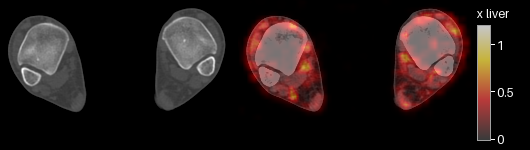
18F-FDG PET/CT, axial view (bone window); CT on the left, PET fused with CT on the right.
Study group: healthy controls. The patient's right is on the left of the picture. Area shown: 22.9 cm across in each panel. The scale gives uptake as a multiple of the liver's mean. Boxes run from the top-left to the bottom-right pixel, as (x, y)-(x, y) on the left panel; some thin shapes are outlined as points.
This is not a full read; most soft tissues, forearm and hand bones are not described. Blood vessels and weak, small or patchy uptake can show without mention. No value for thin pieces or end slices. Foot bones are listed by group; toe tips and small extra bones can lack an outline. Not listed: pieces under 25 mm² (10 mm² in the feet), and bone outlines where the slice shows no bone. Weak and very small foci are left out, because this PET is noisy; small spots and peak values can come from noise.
Ankle or foot level.
The left fibula is at (196, 55)-(215, 76), about 0.1 x liver. The right fibula is at (20, 66)-(41, 86), about 0.2 x liver. Left tibia, (162, 17)-(216, 69), about 0.1 x liver. The right tibia is at (17, 22)-(69, 74), about 0.1 x liver.